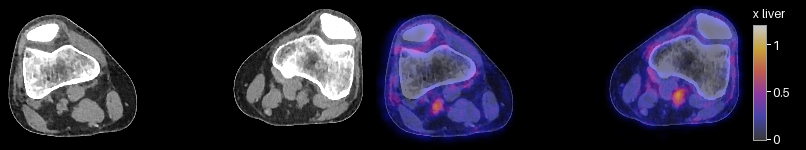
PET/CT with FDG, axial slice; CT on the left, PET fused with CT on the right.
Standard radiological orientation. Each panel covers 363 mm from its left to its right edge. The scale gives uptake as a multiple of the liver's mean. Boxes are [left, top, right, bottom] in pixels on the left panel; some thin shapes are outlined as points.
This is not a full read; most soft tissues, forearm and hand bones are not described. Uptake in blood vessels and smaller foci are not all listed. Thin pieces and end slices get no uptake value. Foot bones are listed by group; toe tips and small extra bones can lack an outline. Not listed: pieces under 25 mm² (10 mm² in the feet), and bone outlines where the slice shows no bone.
Level of the knees.
| Structure | Location | Uptake |
|---|---|---|
| left femur | [272, 33, 354, 99] | mean uptake 0.1 times the liver's |
| right femur | [22, 44, 99, 98] | mean uptake 0.1 times the liver's |
| left patella | [320, 13, 357, 40] | mean uptake 0.1 times the liver's |
| right patella | [25, 21, 59, 41] | mean uptake 0.2 times the liver's |